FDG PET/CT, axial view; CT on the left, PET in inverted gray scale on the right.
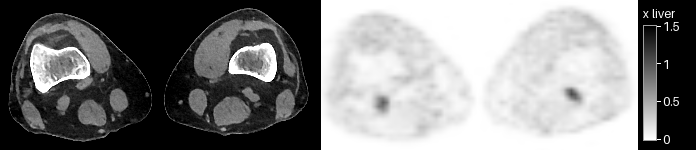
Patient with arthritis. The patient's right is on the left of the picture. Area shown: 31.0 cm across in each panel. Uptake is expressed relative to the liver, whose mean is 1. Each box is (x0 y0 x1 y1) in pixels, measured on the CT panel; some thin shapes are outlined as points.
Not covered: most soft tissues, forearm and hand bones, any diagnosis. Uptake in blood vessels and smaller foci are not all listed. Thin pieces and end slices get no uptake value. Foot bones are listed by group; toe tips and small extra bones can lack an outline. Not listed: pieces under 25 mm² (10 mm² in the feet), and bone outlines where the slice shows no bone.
The slice passes through the thighs.
[{"structure": "left femur", "location": "(229 41 277 80)", "uptake": "mean uptake 0.1 times the liver's"}, {"structure": "right femur", "location": "(30 43 90 91)", "uptake": "mean uptake 0.1 times the liver's"}]